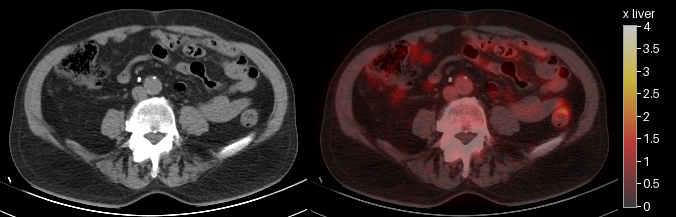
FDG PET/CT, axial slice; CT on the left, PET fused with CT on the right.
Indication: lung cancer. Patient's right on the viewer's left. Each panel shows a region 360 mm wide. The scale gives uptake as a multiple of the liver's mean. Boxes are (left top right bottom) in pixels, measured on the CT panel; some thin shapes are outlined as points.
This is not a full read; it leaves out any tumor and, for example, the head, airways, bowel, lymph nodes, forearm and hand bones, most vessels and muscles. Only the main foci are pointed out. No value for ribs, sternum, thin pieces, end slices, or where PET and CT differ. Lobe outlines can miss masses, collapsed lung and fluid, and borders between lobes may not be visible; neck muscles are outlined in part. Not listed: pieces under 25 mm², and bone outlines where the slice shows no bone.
Level of the iliac crests.
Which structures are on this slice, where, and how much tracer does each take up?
| Structure | Location | Uptake |
|---|---|---|
| aorta | (144 76 161 93) | - |
| IVC | (132 86 146 99) | - |
| left paraspinal muscles | (161 153 207 185) | about 0.3 x liver |
| right paraspinal muscles | (99 154 149 186) | about 0.3 x liver |
| left psoas muscle | (179 108 205 134) | about 0.3 x liver |
| right psoas muscle | (104 110 123 138) | about 0.4 x liver |
| left iliac bone | (222 137 250 153) | - |
| vertebrae (parts of two levels) | (122 98 180 176) and (137 156 146 161) | about 0.8 x liver |